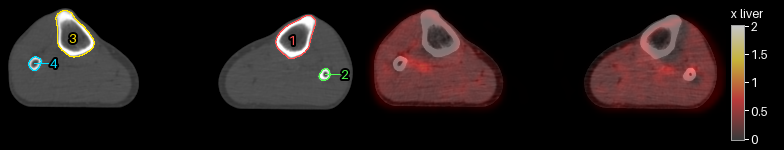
PET/CT with FDG, transverse slice (bone window); CT on the left, PET fused with CT on the right.
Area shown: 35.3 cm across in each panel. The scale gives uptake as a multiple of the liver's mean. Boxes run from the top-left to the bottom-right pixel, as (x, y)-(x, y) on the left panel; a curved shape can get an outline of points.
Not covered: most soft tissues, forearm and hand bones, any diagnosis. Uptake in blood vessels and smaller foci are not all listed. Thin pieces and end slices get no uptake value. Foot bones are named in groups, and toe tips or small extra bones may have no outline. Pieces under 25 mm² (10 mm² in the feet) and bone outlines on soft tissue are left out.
The slice passes through the lower legs.
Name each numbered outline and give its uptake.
1: left tibia, mean uptake 0.2 times the liver's
2: left fibula
3: right tibia, mean uptake 0.1 times the liver's
4: right fibula